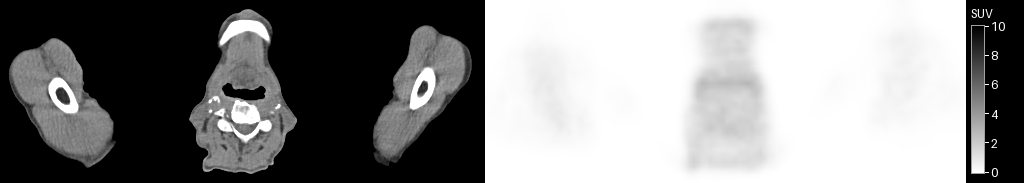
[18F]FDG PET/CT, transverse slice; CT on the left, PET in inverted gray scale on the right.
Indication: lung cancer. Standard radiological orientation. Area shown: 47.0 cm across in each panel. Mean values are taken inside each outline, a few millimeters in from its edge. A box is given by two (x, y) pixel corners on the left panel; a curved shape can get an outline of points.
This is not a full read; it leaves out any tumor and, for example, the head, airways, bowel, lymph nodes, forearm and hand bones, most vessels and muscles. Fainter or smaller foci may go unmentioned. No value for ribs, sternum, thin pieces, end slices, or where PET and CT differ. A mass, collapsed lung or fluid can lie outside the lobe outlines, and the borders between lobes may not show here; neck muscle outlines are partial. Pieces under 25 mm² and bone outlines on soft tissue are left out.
Level of the middle cervical spine.
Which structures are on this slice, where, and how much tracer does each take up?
On this slice:
- Left humerus: (409, 69)-(434, 110); SUVmean 0.5
- Right humerus: (49, 78)-(78, 114); SUVmean 0.7
- Cervical vertebrae (parts of two levels): (231, 101)-(255, 122) and (216, 109)-(224, 115) and (250, 110)-(258, 123) and (233, 116)-(239, 122) and (219, 119)-(232, 131) and (234, 119)-(270, 142)